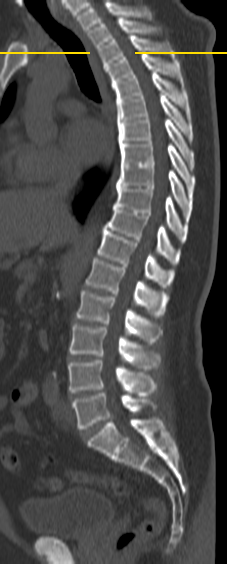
The yellow line on this side view shows where the following axial slice lies.
Level: T3.
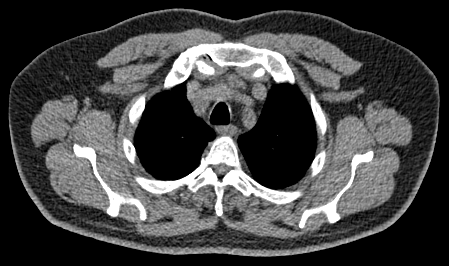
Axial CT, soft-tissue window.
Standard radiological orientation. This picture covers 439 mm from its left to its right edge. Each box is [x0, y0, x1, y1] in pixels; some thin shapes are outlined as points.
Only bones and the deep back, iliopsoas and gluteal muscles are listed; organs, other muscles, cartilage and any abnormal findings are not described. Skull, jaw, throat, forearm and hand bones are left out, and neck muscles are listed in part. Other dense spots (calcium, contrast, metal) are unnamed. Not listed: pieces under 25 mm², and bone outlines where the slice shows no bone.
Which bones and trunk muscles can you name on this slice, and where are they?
The T3 vertebra is at [207, 137, 238, 165] and [213, 180, 229, 214]. The part of T4 is at [190, 169, 217, 189] and [224, 170, 249, 194]. Left 1st rib: [271, 52, 293, 83]. The left 2nd rib is at [311, 97, 326, 132]. Left 3rd rib: [311, 153, 323, 176]. Left 4th rib at outline 239,166 260,186 285,194 295,192 298,196 286,202 274,202 259,196 241,178. Right 1st rib at [165, 50, 190, 86]. Right 2nd rib: [130, 98, 144, 122]. The right 3rd rib is at [124, 140, 135, 163]. The right 4th rib is at outline 204,159 204,168 188,184 183,183 163,193 154,193 137,180 180,180 197,169. The sternum is at [201, 43, 263, 66]. The left clavicle is at [253, 68, 264, 76]. Right clavicle at [196, 60, 213, 73]. Left scapula at outline 369,151 371,159 356,167 350,185 336,203 338,218 331,222 323,213 316,213 300,226 306,210 330,202 348,183 353,157. The right scapula is at outline 75,145 94,151 96,170 102,180 119,195 124,193 125,198 128,194 137,199 144,209 144,218 140,218 139,210 128,203 122,204 116,215 108,213 108,195 90,161 76,155. Left deep back muscles: [224, 187, 255, 216]. Right deep back muscles at [182, 186, 213, 216].